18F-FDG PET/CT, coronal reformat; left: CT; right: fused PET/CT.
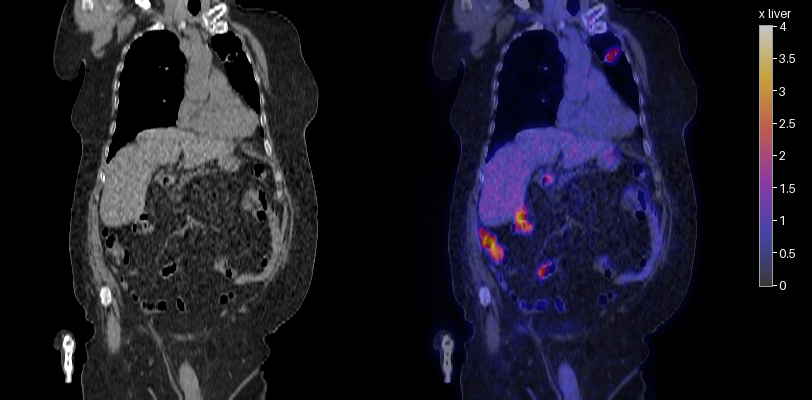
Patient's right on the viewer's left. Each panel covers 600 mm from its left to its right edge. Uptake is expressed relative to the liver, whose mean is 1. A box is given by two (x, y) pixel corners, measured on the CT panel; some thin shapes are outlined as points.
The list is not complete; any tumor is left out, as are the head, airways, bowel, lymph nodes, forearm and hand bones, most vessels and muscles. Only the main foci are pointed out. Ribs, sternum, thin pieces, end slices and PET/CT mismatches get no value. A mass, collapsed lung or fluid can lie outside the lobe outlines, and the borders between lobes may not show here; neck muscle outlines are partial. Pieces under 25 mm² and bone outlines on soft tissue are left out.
The plane lies in the front part of the trunk.
Anatomy and uptake:
Liver: (100, 128)-(236, 227); mean uptake on this slice 1.0 times the whole liver's mean
Right lower lobe: outline (116, 122) (131, 122) (132, 125) (140, 125) (141, 122) (170, 122) (170, 124) (160, 124) (159, 127) (144, 127) (143, 130) (137, 130) (132, 140) (125, 140) (122, 146) (118, 146) (114, 150) (113, 155) (107, 161) (108, 153) (114, 140); mean uptake 0.3 times the liver's
Right middle lobe: (117, 84)-(183, 124); mean uptake 0.2 times the liver's
Left upper lobe: (225, 53)-(259, 111) and (212, 31)-(240, 58); mean uptake 0.2 times the liver's
Right upper lobe: (120, 31)-(184, 90); mean uptake 0.2 times the liver's
Pancreas: outline (201, 166) (204, 169) (209, 169) (208, 174) (194, 174) (184, 184) (182, 190) (177, 190) (177, 184) (181, 175) (186, 175) (187, 172) (195, 172)
Stomach: (218, 153)-(239, 171); mean uptake 0.8 times the liver's
Left thyroid lobe: (201, 0)-(209, 11) and (194, 16)-(199, 21)
Right thyroid lobe: (177, 0)-(193, 21); mean uptake 0.7 times the liver's
Myocardium: (222, 106)-(257, 136); mean uptake 0.6 times the liver's
Right atrium: (177, 94)-(201, 130); mean uptake 0.8 times the liver's
Left ventricle: (233, 112)-(252, 130); mean uptake 0.6 times the liver's
Right ventricle: (196, 87)-(241, 136); mean uptake 0.7 times the liver's
Aorta: (187, 47)-(211, 102); mean uptake 0.8 times the liver's
Portal and splenic vein: (168, 156)-(177, 165) and (153, 166)-(156, 168)
Pulmonary artery: (209, 72)-(225, 90); mean uptake 0.9 times the liver's
Right ilium: (100, 287)-(110, 305)
Left clavicle: (202, 6)-(225, 27); mean uptake 0.9 times the liver's
Right clavicle: (136, 0)-(148, 8)
Right humerus: (83, 0)-(92, 8)
Right ribs: (149, 25)-(162, 30) and (117, 62)-(122, 71) and (114, 81)-(118, 90) and (114, 97)-(118, 105) and (111, 122)-(114, 133) and (105, 147)-(107, 155) and (100, 172)-(103, 180)
Left ribs: (247, 56)-(250, 61) and (254, 75)-(258, 83) and (260, 97)-(263, 105) and (261, 116)-(265, 124) and (264, 141)-(270, 152)
Focal uptake in the left lung field, in or next to the left upper lobe, at (227, 47)-(240, 61): peak uptake 2.2 times the liver's mean.
Further areas of uptake in the abdomen or pelvis: (103, 231)-(122, 258), (137, 209)-(151, 230) and (160, 266)-(165, 274); brightest of these: peak uptake 3.6 times the liver's mean.